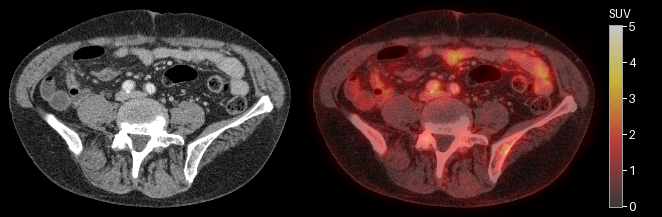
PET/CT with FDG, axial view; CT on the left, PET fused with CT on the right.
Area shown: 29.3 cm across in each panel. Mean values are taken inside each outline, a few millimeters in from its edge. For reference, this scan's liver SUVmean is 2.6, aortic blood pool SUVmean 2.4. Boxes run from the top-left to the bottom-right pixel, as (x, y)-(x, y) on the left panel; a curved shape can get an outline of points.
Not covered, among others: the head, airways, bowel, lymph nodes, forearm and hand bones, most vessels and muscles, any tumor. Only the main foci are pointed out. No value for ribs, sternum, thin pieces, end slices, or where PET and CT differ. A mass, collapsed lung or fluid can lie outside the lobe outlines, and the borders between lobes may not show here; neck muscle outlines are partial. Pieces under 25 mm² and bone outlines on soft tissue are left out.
Level of the iliac crests.
| Structure | Location | Uptake |
|---|---|---|
| left common iliac artery | (145, 82)-(155, 93) | - |
| right common iliac artery | (122, 80)-(134, 92) | - |
| left common iliac vein | (130, 91)-(144, 98) | - |
| right common iliac vein | (115, 91)-(128, 101) | - |
| left deep back muscles | (142, 159)-(183, 195) | SUVmean 0.8 |
| right deep back muscles | (82, 145)-(131, 190) | SUVmean 0.6 |
| left gluteus medius | outline (258, 116) (261, 124) (248, 138) (202, 164) (205, 151) (215, 140) | SUVmean 0.7 |
| left psoas | (172, 102)-(203, 130) | SUVmean 0.7 |
| left iliacus | (202, 125)-(217, 135) | - |
| right psoas | (78, 94)-(114, 127) | SUVmean 0.8 |
| left ilium | outline (264, 96) (268, 97) (271, 109) (213, 139) (201, 154) (191, 181) (185, 178) (189, 145) (248, 113) | SUVmean 1.7 |
| right ilium | outline (47, 116) (54, 117) (77, 135) (81, 145) (78, 153) (73, 152) (64, 137) (47, 121) | - |
| vertebra | outline (159, 119) (164, 122) (162, 133) (174, 134) (183, 141) (180, 144) (153, 145) (140, 160) (137, 176) (134, 176) (133, 153) (141, 153) (152, 136) (125, 130) (130, 141) (119, 142) (113, 147) (115, 136) (124, 130) (122, 125) (151, 125) | - |